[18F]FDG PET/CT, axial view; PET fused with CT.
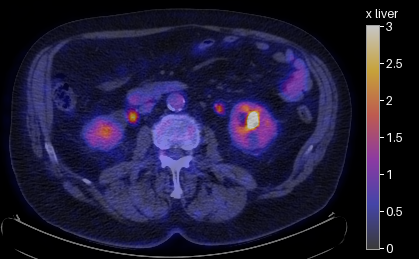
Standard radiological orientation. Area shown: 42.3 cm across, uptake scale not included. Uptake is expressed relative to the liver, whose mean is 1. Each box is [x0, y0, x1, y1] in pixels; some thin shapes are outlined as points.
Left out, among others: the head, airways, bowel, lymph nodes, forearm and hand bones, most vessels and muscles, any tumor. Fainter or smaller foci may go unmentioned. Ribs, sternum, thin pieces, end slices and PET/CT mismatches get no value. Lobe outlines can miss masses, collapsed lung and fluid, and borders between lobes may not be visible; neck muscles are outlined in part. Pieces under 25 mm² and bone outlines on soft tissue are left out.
The slice passes through the abdomen.
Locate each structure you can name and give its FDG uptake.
On this slice:
Left kidney: [228, 102, 276, 148]; mean uptake 1.4 times the liver's
Right kidney: [81, 110, 127, 150]
Aorta: [167, 93, 184, 110]; mean uptake 0.8 times the liver's
Inferior vena cava: [139, 103, 152, 113]
Left deep back muscles: [182, 171, 243, 219]; mean uptake 0.3 times the liver's
Right deep back muscles: [108, 172, 171, 218]; mean uptake 0.3 times the liver's
Left psoas: [205, 129, 218, 160]
Right psoas: [135, 128, 149, 157]; mean uptake 0.3 times the liver's
Vertebra: [153, 115, 199, 149] and outline 160,156 174,161 185,157 190,158 187,166 182,166 178,171 181,190 179,197 171,195 174,190 172,171 169,166 162,166; mean uptake 0.7 times the liver's
Right ribs: [45, 144, 56, 160] and [84, 179, 89, 183]
Increased uptake in or close to the left kidney lies at [245, 111, 258, 130]; peak above 3 times the liver's mean, the top of the scale. On PET there is increased uptake at [130, 113, 135, 120], in or next to the right kidney (peak uptake 2.7 times the liver's mean).